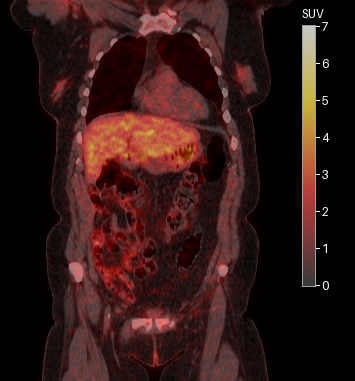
PET/CT with FDG, coronal slice; fused image.
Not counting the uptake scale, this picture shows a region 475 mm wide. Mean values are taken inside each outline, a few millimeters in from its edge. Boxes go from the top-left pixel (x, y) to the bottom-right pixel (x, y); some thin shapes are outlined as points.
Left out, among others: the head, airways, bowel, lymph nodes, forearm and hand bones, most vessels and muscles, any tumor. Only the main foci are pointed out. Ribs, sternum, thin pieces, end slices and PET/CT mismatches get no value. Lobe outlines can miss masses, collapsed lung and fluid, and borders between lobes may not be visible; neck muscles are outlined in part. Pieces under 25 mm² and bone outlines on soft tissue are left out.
The plane lies in the front part of the trunk.
| Structure | Location | Uptake |
|---|---|---|
| liver | (84, 114) to (199, 183) | SUVmean 3.1 |
| right middle lobe | (86, 81) to (136, 121) | SUVmean 0.5 |
| left upper lobe | (158, 36) to (221, 106) | SUVmean 0.6 |
| right upper lobe | (93, 38) to (146, 80) | SUVmean 0.6 |
| stomach | (142, 141) to (202, 174) and (133, 158) to (138, 162) | SUVmean 2.7 |
| myocardium | (175, 86) to (208, 117) | - |
| right atrium | (133, 83) to (141, 98) and (144, 92) to (146, 97) | - |
| left ventricle | (183, 92) to (205, 115) | SUVmean 1.4 |
| right ventricle | (144, 69) to (191, 119) | SUVmean 1.4 |
| right external iliac or femoral artery | (103, 308) to (109, 327) | - |
| right iliopsoas | (84, 283) to (99, 320) | SUVmean 0.8 |
| left pubic bone near the pubic tubercle | (155, 317) to (166, 327) | - |
| left ilium | (219, 265) to (226, 275) | - |
| right pubic bone near the pubic tubercle | (131, 319) to (151, 329) | SUVmean 1.8 |
| right ilium | (70, 263) to (81, 281) | SUVmean 1.6 |
| left clavicle | (167, 9) to (173, 14) | - |
| sternum | (140, 13) to (172, 35) | - |
| right ribs | (111, 39) to (116, 46) and (97, 53) to (102, 59) and (89, 69) to (94, 78) and (84, 88) to (88, 95) and (82, 109) to (85, 115) and (77, 133) to (81, 144) | - |
| left ribs | (192, 34) to (198, 40) and (205, 49) to (210, 55) and (214, 68) to (219, 76) and (222, 88) to (226, 97) and (223, 111) to (228, 123) and (231, 137) to (236, 149) | - |